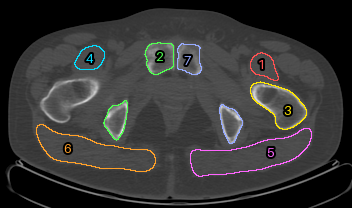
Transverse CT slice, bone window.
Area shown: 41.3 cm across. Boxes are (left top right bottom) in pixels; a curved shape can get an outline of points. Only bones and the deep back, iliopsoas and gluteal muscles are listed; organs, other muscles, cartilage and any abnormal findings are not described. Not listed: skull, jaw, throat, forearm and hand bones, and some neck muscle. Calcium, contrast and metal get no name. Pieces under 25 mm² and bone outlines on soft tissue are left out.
Pelvic level.
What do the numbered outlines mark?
1: left iliopsoas muscle
2: right pelvic bone
3: left femur
4: right iliopsoas muscle
5: left gluteus maximus
6: right gluteus maximus
7: left pelvic bone
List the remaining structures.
Right femur: (40 76 100 122)